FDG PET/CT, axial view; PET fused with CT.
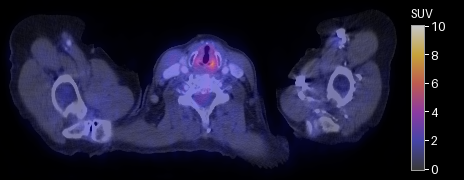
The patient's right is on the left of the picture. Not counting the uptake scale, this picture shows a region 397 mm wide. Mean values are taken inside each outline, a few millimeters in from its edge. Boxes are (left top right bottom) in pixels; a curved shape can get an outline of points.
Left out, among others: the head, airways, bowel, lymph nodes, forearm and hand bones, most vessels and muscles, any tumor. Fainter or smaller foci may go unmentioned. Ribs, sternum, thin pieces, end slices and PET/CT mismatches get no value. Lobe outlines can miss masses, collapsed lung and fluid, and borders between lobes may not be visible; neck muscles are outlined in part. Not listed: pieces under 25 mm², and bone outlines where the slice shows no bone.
Level of the lower cervical spine.
The right thyroid lobe is at (180 57 185 64). Left deep back muscles (part): (214 115 228 133). Right deep back muscles (part) (174 114 196 133): SUVmean 1.3. Left clavicle: (306 122 311 130). Right clavicle, (91 120 112 140), SUVmean 1.3. Left humerus, (326 65 354 110), SUVmean 1.2. Right humerus (52 74 86 120): SUVmean 1.3. Left scapula: (315 115 338 131). Right scapula, (63 120 91 138), SUVmean 1.4. Cervical vertebra, outline 191,75 192,78 214,78 220,83 216,85 219,90 228,95 227,101 218,102 211,109 207,127 196,108 178,102 181,95 188,93, SUVmean 2.1.
There is a focus of increased uptake in the lower neck, near the midline, in front of the spine (peak SUV 5.7 in this picture), at (207 58 216 69).